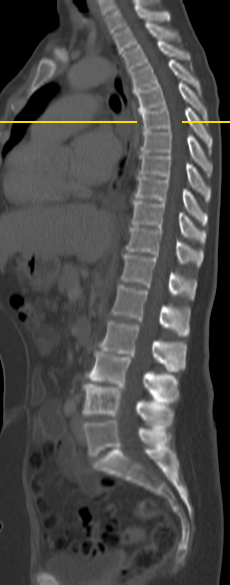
Sagittal CT along the spine; the yellow line, broken over the vertebra, marks the level of the next picture.
The line crosses the T6 vertebral body.
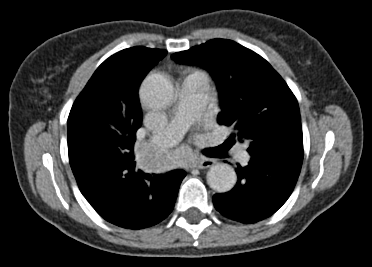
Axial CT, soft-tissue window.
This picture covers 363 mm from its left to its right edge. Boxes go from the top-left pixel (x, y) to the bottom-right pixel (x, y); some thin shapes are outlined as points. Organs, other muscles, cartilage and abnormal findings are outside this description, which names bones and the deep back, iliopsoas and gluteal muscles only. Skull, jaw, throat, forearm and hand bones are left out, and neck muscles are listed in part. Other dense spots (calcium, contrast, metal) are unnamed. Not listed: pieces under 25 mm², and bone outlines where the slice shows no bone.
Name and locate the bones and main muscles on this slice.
Labeled structures:
T6 vertebra: (178, 179) to (208, 212) and (177, 221) to (211, 237)
Left 3rd rib: (238, 41) to (268, 60)
Left 4th rib: (287, 79) to (300, 101)
Left 5th rib: (303, 125) to (308, 155)
Left 6th rib: (267, 190) to (297, 223)
Left 7th rib: (208, 206) to (219, 222)
Right 3rd rib: (96, 44) to (128, 66)
Right 4th rib: (61, 99) to (71, 124)
Right 5th rib: (61, 138) to (68, 163)
Right 6th rib: outline (73, 189) (79, 190) (82, 197) (109, 229) (103, 228) (92, 220) (76, 198)
Right 7th rib: (168, 214) to (176, 225)
Sternum: (166, 39) to (188, 51)
Left scapula: (313, 132) to (334, 186)
Right scapula: (43, 153) to (67, 207)
Left deep back muscles: (201, 227) to (234, 244)
Right deep back muscles: (157, 229) to (189, 243)